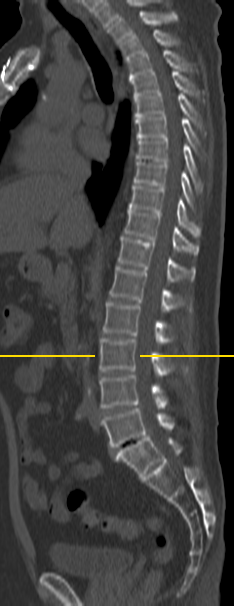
Sagittal CT along the spine; the yellow line, broken over the vertebra, marks the level of the next picture.
The slice is at L3.
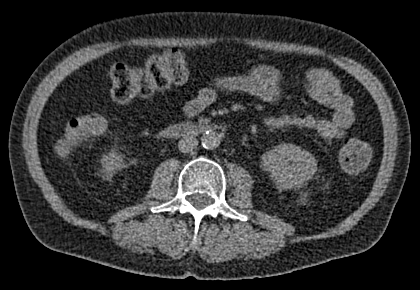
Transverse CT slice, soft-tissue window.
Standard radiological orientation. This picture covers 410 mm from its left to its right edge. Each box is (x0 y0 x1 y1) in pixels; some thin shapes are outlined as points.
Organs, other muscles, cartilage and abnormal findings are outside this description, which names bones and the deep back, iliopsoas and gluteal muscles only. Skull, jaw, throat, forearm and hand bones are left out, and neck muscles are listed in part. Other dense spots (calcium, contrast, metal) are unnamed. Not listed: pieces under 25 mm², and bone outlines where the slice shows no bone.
Labeled structures:
- L3 vertebra: outline 198,158 214,161 220,166 225,178 223,199 246,220 226,216 220,211 215,216 204,214 195,237 195,217 191,212 178,208 152,211 152,207 162,206 178,194 179,175 190,161
- Left deep back muscles: (201 221 280 260)
- Right deep back muscles: (116 215 191 256)
- Left psoas: (227 164 251 208)
- Right psoas: (152 161 175 199)